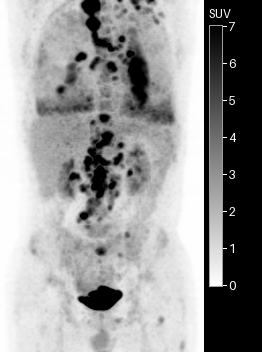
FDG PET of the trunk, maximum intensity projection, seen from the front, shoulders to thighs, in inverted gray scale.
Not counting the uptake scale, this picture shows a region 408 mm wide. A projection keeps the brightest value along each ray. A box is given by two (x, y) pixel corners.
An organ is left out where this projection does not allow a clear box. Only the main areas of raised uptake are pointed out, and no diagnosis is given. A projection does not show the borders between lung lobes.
Organs that stand out:
Liver: (29, 110)-(141, 204); projected value about SUV 2.5
Spleen: (129, 113)-(179, 162); projected value about SUV 2.5
Left kidney: (123, 133)-(159, 199); peak above SUV 7, the top of the scale
Right kidney: (54, 153)-(91, 202); peak above SUV 7, the top of the scale
Urinary bladder: (76, 282)-(124, 312); peak above SUV 7, the top of the scale
An area of increased uptake lies at the levels from the lower neck down to the chest, right of the midline, covering (66, 0)-(106, 46); peak above SUV 7, the top of the scale. Increased uptake in the chest covers (88, 28)-(135, 73) (peak above SUV 7, the top of the scale). There is a focus of increased uptake in the chest, right of the midline (peak above SUV 7, the top of the scale), at (72, 48)-(87, 63). A focus of increased uptake lies over the spine, at (96, 113)-(111, 124); peak above SUV 7, the top of the scale. Increased uptake in the chest, left of the midline covers (125, 24)-(150, 106) (peak above SUV 7, the top of the scale). A focus of increased uptake lies over the spine, at (100, 128)-(114, 141); peak above SUV 7, the top of the scale.
There is also increased uptake at (83, 139)-(123, 207), (76, 200)-(95, 223), (89, 126)-(100, 145) and (89, 119)-(96, 126) on this projection (highest among them: peak above SUV 7, the top of the scale).